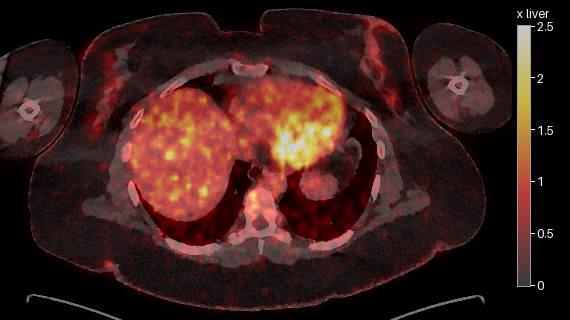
PET/CT with FDG, axial view; fused image.
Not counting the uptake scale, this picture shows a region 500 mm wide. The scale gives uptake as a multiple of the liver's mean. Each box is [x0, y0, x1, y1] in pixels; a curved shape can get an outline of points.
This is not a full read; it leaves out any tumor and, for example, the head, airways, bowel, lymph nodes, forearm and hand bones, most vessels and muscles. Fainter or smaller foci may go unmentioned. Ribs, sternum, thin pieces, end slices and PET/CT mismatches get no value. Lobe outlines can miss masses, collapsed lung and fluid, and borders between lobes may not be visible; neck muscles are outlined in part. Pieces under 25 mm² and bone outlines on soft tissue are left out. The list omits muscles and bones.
Lower chest and upper abdomen.
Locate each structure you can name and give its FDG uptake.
[{"structure": "liver", "location": "[130, 87, 237, 221]", "uptake": "mean uptake on this slice 1.0 times the whole liver's mean"}, {"structure": "lower lobe of the left lung", "location": "[279, 144, 377, 240]", "uptake": "about 0.3 x liver"}, {"structure": "lower lobe of the right lung", "location": "outline 236,161 248,162 249,186 243,193 234,220 214,241 187,244 175,240 161,231 150,217 143,202 161,218 175,224 192,224 211,215 229,189", "uptake": "about 0.3 x liver"}, {"structure": "middle lobe of the right lung", "location": "[184, 76, 211, 85]"}, {"structure": "upper lobe of the left lung", "location": "[353, 110, 375, 145]"}, {"structure": "spleen", "location": "[299, 173, 340, 201]"}, {"structure": "heart muscle", "location": "[271, 94, 345, 167]", "uptake": "about 1.9 x liver"}, {"structure": "right atrium", "location": "[240, 128, 256, 141]"}, {"structure": "left ventricle", "location": "[297, 102, 339, 146]", "uptake": "about 1.3 x liver"}, {"structure": "right ventricle", "location": "[234, 77, 319, 135]", "uptake": "about 0.9 x liver"}, {"structure": "aorta", "location": "[265, 173, 286, 194]", "uptake": "about 0.9 x liver"}, {"structure": "IVC", "location": "[233, 141, 255, 160]", "uptake": "about 0.8 x liver"}]